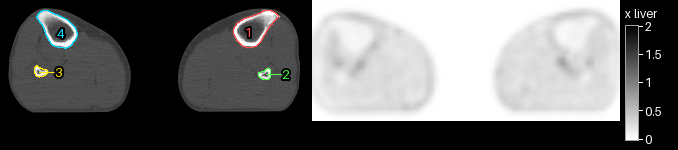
FDG PET/CT, transverse slice (bone window); left: CT; right: PET, darker meaning more uptake.
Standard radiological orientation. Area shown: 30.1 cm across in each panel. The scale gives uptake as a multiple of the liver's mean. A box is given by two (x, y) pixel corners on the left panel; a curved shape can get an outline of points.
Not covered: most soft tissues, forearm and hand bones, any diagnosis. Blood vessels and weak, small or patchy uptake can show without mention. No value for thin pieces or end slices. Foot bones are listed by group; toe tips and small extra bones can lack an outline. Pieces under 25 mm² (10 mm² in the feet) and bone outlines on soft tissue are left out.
Lower legs.
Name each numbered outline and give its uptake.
1: left tibia, mean uptake 0.2 times the liver's
2: left fibula
3: right fibula
4: right tibia, mean uptake 0.3 times the liver's